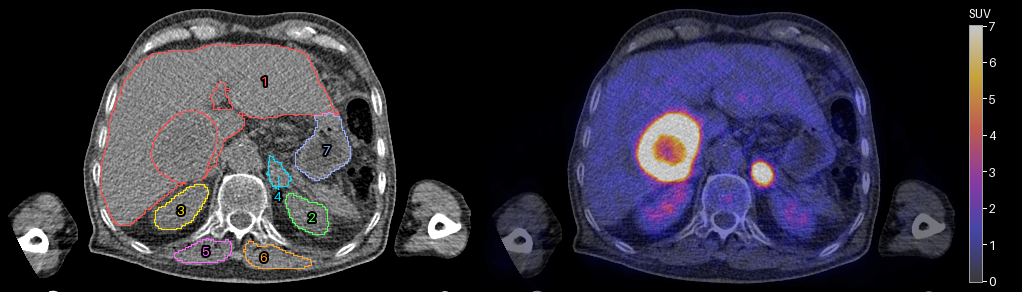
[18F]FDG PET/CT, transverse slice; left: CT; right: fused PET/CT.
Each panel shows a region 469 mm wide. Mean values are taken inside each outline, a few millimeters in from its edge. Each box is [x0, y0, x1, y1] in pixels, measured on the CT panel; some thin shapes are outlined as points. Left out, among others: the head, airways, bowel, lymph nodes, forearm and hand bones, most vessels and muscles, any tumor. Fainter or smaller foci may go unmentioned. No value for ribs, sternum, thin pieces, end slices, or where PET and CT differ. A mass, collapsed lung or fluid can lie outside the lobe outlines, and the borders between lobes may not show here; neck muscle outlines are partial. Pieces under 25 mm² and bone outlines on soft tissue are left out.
Abdominal level.
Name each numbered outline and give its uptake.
1: liver, SUVmean 1.1
2: left kidney, SUVmean 1.8
3: right kidney, SUVmean 2.3
4: left adrenal gland, overlapped by the focus
5: right deep back muscles, SUVmean 0.6
6: left deep back muscles, SUVmean 0.5
7: stomach, SUVmean 0.8; within 1 cm of its outline or inside it: peak SUV 6.8 in this picture
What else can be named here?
Right adrenal gland: [206, 166, 217, 177]
Pancreas: [323, 190, 348, 214]; SUVmean 0.9
Aorta: [226, 142, 257, 171]; SUVmean 1.0
Portal and splenic vein: [212, 84, 224, 103]
Left humerus: [428, 213, 460, 238]; SUVmean 0.1
Right humerus: [18, 228, 47, 253]; SUVmean 0.2
Vertebra: [212, 173, 267, 243]; SUVmean 1.2
Right ribs: [106, 87, 116, 112] and [99, 130, 105, 146] and [94, 164, 100, 184] and [101, 210, 113, 228] and [193, 215, 217, 237] and [133, 243, 151, 252]
Left ribs: [372, 90, 381, 114] and [378, 139, 383, 155] and [379, 173, 384, 192] and [366, 213, 378, 232] and [264, 216, 285, 243] and [336, 244, 353, 255]
Focal uptake over the left adrenal gland, at [267, 161, 289, 185]: peak above SUV 7, the top of the scale.
Further areas of uptake in the abdomen or pelvis: [152, 112, 216, 181]; peak above SUV 7, the top of the scale.